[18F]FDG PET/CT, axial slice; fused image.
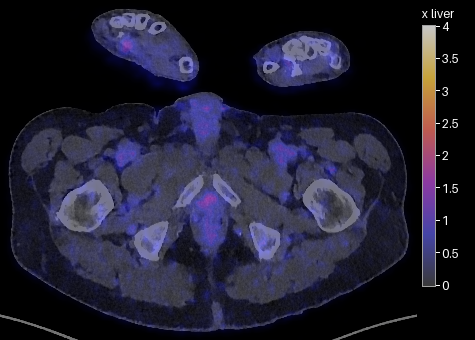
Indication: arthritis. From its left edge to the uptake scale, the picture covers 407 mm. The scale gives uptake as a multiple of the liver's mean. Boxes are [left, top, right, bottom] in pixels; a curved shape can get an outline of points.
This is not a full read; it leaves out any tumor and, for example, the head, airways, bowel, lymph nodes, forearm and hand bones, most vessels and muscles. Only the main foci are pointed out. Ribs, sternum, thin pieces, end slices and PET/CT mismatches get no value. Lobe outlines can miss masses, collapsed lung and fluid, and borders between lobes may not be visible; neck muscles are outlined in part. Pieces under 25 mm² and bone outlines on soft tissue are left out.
Pelvic level.
The left gluteus maximus is at [229, 234, 357, 300], mean uptake 0.2 times the liver's. Right gluteus maximus [58, 234, 191, 304]: mean uptake 0.2 times the liver's. Left iliopsoas [298, 164, 319, 183]: mean uptake 0.3 times the liver's. Right iliopsoas [96, 166, 115, 187]: mean uptake 0.1 times the liver's. Left ischium, [247, 221, 279, 259], mean uptake 0.5 times the liver's. The left pubic bone is at [212, 172, 240, 210], mean uptake 0.4 times the liver's. The right ischium is at [133, 220, 169, 260], mean uptake 0.4 times the liver's. Right pubic bone outline 198,175 202,175 203,180 199,191 185,207 173,211 172,208 184,188: mean uptake 0.4 times the liver's. The left femur is at [302, 179, 359, 232], mean uptake 0.2 times the liver's. Right femur, [58, 180, 114, 232], mean uptake 0.2 times the liver's.